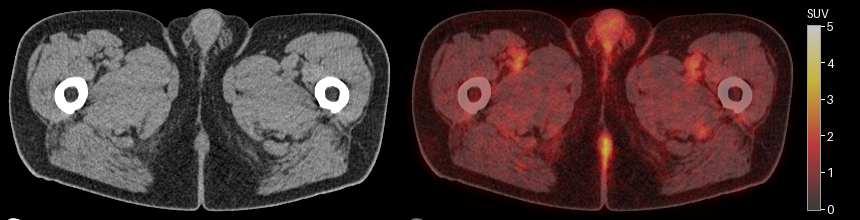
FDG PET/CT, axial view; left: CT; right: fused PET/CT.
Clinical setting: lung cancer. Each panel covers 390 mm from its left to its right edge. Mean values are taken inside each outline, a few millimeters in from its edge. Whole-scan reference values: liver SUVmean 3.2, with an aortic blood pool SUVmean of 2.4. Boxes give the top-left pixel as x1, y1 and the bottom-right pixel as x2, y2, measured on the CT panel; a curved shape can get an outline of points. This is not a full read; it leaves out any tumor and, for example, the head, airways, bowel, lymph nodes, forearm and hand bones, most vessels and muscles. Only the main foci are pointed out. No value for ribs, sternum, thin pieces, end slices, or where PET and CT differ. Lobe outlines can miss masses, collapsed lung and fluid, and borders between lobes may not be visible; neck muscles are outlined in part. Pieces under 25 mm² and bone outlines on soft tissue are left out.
Upper thighs.
Left gluteus maximus, x1=267 y1=126 x2=343 y2=188, SUVmean 0.7. Right gluteus maximus x1=55 y1=126 x2=148 y2=188: SUVmean 0.8. Left femur x1=315 y1=76 x2=349 y2=112: SUVmean 0.7. The right femur is at x1=54 y1=77 x2=87 y2=113, SUVmean 0.9.